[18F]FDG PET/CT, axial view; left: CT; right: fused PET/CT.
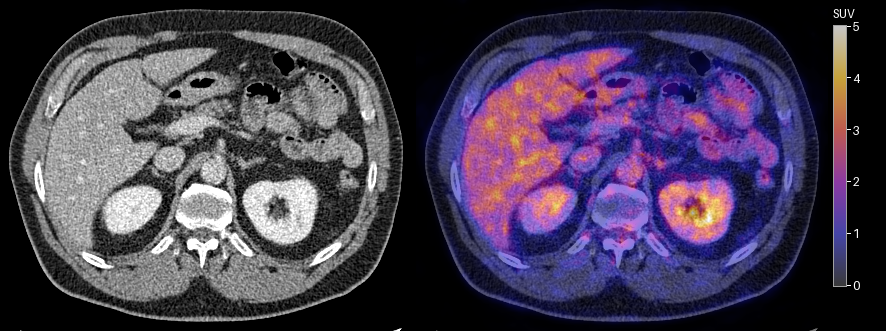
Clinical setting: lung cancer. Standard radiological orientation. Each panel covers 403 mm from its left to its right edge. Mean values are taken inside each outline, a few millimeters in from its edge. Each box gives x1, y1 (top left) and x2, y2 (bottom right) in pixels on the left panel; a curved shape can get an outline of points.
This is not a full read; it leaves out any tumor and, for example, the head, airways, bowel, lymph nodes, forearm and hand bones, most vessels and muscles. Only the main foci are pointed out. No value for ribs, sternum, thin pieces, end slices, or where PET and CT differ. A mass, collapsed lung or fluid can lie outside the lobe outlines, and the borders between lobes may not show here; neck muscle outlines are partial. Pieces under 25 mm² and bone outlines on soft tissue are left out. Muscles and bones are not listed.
Abdominal level.
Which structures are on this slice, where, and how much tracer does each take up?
Left adrenal gland: x1=237 y1=156 x2=264 y2=169. The right adrenal gland is at x1=151 y1=165 x2=164 y2=177. The left kidney is at x1=243 y1=178 x2=318 y2=243, SUVmean 2.9. The right kidney is at x1=103 y1=185 x2=161 y2=234, SUVmean 2.4. Liver, x1=45 y1=48 x2=214 y2=248, SUVmean 2.6. Pancreas, x1=180 y1=99 x2=231 y2=118, SUVmean 1.9. Stomach x1=165 y1=71 x2=234 y2=104: SUVmean 1.9. Aorta x1=200 y1=159 x2=225 y2=183: SUVmean 2.2. Inferior vena cava x1=154 y1=145 x2=185 y2=171: SUVmean 2.0. Portal and splenic vein x1=166 y1=115 x2=222 y2=134 and x1=235 y1=132 x2=245 y2=137: SUVmean 1.7.
Increased uptake in or close to the left kidney lies at x1=274 y1=209 x2=279 y2=215 and x1=280 y1=209 x2=298 y2=225; highest among them: peak above SUV 5, the top of the scale.